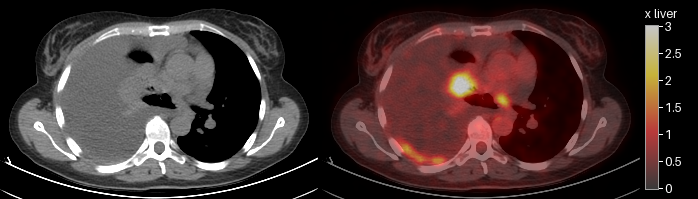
[18F]FDG PET/CT, axial view; left: CT; right: fused PET/CT.
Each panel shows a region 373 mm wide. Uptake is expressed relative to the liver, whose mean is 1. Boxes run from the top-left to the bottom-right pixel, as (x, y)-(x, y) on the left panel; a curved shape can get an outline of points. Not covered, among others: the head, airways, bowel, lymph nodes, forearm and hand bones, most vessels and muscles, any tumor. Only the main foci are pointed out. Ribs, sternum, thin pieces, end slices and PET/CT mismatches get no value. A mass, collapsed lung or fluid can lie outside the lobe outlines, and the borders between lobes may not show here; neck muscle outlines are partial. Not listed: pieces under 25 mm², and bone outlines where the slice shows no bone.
Thoracic level.
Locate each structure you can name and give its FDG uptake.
On this slice:
- Left lower lobe: (177, 111)-(252, 161); mean uptake 0.4 times the liver's
- Left upper lobe: (191, 30)-(260, 131); mean uptake 0.2 times the liver's
- Aorta: (167, 54)-(192, 78) and (170, 114)-(190, 136); mean uptake 0.8 times the liver's
- Pulmonary artery: (193, 55)-(212, 84) and (161, 81)-(191, 94) and (208, 121)-(214, 127); mean uptake 0.8 times the liver's
- Left deep back muscles: (165, 160)-(191, 175); mean uptake 0.4 times the liver's
- Right deep back muscles: (132, 159)-(158, 176); mean uptake 0.4 times the liver's
- Left scapula: (247, 118)-(283, 154)
- Right scapula: (34, 122)-(75, 159)
- Sternum: (148, 26)-(169, 36)
- Vertebrae (parts of two levels): outline (157, 117) (168, 128) (168, 147) (183, 157) (182, 163) (169, 156) (161, 160) (150, 156) (135, 164) (137, 158) (150, 146) (146, 126) and (160, 162)-(164, 172)
- Right ribs: (95, 29)-(118, 42) and (58, 68)-(69, 91) and (56, 109)-(63, 127) and (67, 139)-(80, 155) and outline (145, 141) (147, 143) (146, 148) (129, 166) (112, 172) (98, 170) (102, 166) (117, 165) (132, 158)
- Left ribs: (201, 25)-(223, 35) and (249, 57)-(259, 79) and (259, 101)-(264, 119) and (243, 134)-(255, 151) and outline (173, 142) (181, 151) (196, 161) (205, 164) (222, 162) (224, 166) (218, 169) (206, 169) (191, 164) (184, 155) (171, 145)
There is a focus of increased uptake in the chest, right of the midline (peak above 3 times the liver's mean, the top of the scale), at (126, 71)-(155, 97). A focus of increased uptake lies in the chest, left of the midline, next to the pulmonary artery, at (174, 97)-(186, 106); peak uptake 2.3 times the liver's mean. Focal uptake in the chest, right of the midline, next to a right rib, at (80, 144)-(102, 161): peak uptake 1.9 times the liver's mean. Focal uptake in the chest, right of the midline, next to a right rib, at (110, 158)-(121, 163): peak uptake 1.7 times the liver's mean.